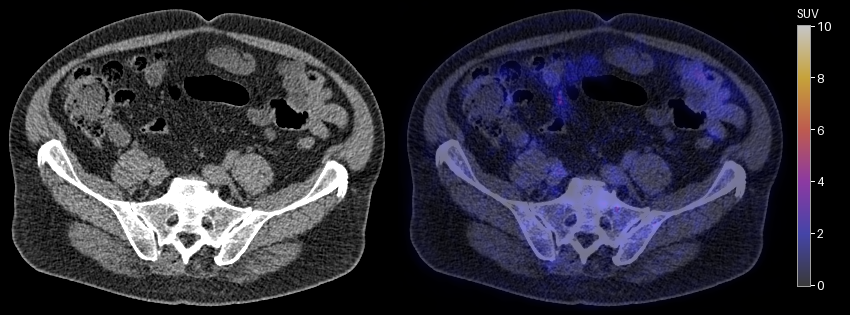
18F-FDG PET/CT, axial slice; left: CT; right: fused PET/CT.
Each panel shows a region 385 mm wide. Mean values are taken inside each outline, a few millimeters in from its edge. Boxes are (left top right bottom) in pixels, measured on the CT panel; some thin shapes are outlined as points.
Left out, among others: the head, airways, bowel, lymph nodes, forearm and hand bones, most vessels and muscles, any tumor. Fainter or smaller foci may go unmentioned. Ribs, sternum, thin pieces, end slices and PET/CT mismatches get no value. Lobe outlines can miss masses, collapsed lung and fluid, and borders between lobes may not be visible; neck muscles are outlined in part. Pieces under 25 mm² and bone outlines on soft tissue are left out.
Pelvis.
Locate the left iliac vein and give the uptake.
At (203 165 231 185); SUVmean 1.5.
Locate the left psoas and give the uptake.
At (231 154 271 192); SUVmean 0.7.
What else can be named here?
Left deep back muscles: (192 251 213 275); SUVmean 0.6
Left ilium: outline 328,160 344,166 347,173 344,195 331,192 295,209 272,215 262,223 238,258 228,264 215,262 214,257 219,255 226,234 239,227 254,210 278,210 304,197 316,184; SUVmean 1.3
Right ilium: outline 51,139 61,142 74,172 89,188 108,199 128,202 131,212 153,233 154,259 142,258 135,252 122,223 107,204 58,175 47,161 38,164 38,150; SUVmean 1.2
Right deep back muscles: (155 250 181 273); SUVmean 1.0
Right iliac artery: (149 157 162 169)
Sacrum: (131 179 250 262); SUVmean 1.4
Right iliac vein: (148 168 164 185)
Left iliacus: outline 320,163 322,169 318,179 307,193 284,204 257,205 262,197 301,180; SUVmean 0.6
Left gluteus medius: (254 193 336 246); SUVmean 0.7
Left iliac artery: (225 150 239 165)
Left gluteus maximus: (239 243 301 278); SUVmean 0.6
Right gluteus medius: outline 46,171 108,211 121,225 121,235 95,226 58,204 43,181; SUVmean 0.6
Right gluteus maximus: (66 223 133 272); SUVmean 0.6
Right iliopsoas: (72 150 148 198); SUVmean 0.8